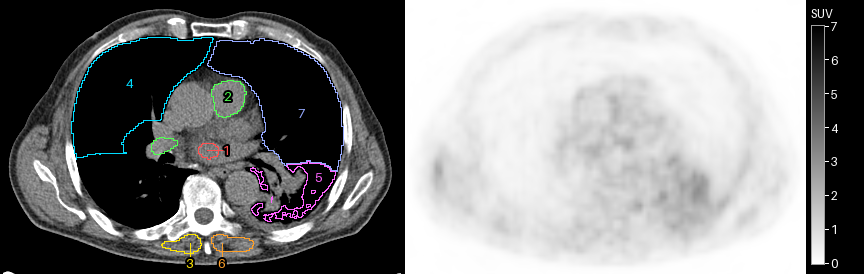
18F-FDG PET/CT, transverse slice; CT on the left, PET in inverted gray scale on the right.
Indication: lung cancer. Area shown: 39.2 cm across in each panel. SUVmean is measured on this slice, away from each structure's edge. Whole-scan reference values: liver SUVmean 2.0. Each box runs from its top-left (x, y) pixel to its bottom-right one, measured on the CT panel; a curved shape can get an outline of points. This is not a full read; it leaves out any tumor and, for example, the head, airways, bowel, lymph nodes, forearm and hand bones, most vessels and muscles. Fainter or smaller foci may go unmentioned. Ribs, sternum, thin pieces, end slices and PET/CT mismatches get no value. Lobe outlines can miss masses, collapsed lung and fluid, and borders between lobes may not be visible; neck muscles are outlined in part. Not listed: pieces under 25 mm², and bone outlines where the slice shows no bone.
Thoracic level.
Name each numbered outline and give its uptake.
1: left atrium
2: pulmonary artery, SUVmean 1.2, below the liver
3: right deep back muscles, SUVmean 1.0
4: right upper lobe, SUVmean 0.3, well below the liver
5: left lower lobe, SUVmean 0.9, below the liver
6: left deep back muscles, SUVmean 0.9
7: left upper lobe, SUVmean 0.4, well below the liver
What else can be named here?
Right lower lobe: (76, 154) to (195, 228); SUVmean 0.6, well below the liver
Right middle lobe: (122, 121) to (152, 154)
Aorta: (171, 83) to (210, 125) and (225, 171) to (258, 203); SUVmean 1.2, below the liver
Left scapula: outline (368, 173) (371, 173) (371, 181) (367, 188) (351, 205) (343, 208) (359, 179); SUVmean 0.7
Right scapula: outline (35, 161) (45, 166) (54, 177) (61, 201) (68, 207) (82, 212) (83, 218) (60, 202) (55, 187) (37, 173) (34, 167)
Sternum: (190, 22) to (231, 36)
Vertebrae (parts of two levels): (167, 180) to (240, 240) and (205, 243) to (209, 253); SUVmean 1.2
Right ribs: (93, 35) to (124, 57) and (67, 146) to (81, 194) and outline (181, 202) (184, 206) (184, 215) (166, 232) (155, 239) (139, 236) (138, 232) (142, 229) (152, 228) (170, 219) (178, 211) and (90, 209) to (120, 234)
Left ribs: (295, 40) to (323, 62) and (344, 107) to (350, 153) and (325, 171) to (346, 211) and (222, 203) to (233, 215) and (270, 224) to (309, 240)
A focus of increased uptake lies in the chest, left of the midline, next to the left lower lobe, at (288, 180) to (298, 200); peak SUV 3.1 in this picture.